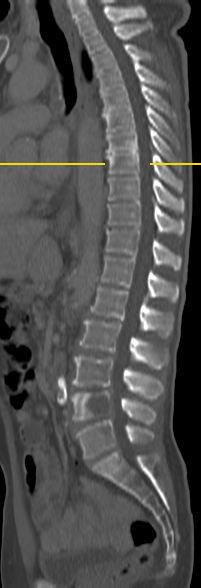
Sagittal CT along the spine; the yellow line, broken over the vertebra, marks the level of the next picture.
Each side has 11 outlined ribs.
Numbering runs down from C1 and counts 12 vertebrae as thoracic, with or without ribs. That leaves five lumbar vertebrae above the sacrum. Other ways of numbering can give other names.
Level: T8.
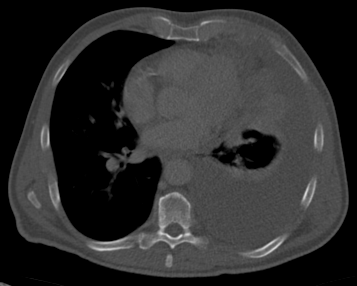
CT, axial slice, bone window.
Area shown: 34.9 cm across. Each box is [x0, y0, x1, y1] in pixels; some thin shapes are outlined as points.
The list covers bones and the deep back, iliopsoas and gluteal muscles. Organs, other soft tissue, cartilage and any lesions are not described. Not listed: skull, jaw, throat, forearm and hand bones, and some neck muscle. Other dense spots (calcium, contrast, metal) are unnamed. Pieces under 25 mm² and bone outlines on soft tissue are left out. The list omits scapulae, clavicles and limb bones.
Part of T7: [166, 253, 171, 266]. T8 vertebra at [138, 192, 207, 249]. The left 5th rib is at [277, 45, 306, 81]. The left 6th rib is at [314, 125, 323, 151]. The left 7th rib is at [301, 178, 315, 208]. The left 8th rib is at outline 284,235 286,235 280,245 261,257 248,257 239,254 259,249 266,246 268,242. The right 5th rib is at [53, 62, 67, 84]. Right 6th rib: [40, 125, 49, 149]. Right 7th rib: [48, 181, 59, 209]. Right 8th rib: [88, 232, 144, 251]. Sternum at [165, 24, 201, 40]. Left deep back muscles at [176, 246, 223, 266]. Right deep back muscles at [127, 244, 166, 265].